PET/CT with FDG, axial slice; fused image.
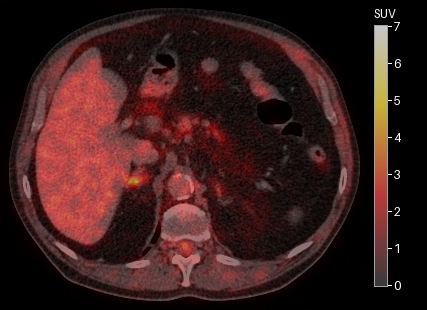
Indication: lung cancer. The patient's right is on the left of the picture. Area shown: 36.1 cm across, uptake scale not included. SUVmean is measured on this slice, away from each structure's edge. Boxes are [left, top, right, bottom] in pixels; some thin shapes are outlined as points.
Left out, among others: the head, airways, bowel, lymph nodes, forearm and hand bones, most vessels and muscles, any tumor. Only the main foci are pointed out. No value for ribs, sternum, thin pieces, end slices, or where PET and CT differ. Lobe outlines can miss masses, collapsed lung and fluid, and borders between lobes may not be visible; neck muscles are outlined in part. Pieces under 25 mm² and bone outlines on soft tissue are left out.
The slice passes through the abdomen.
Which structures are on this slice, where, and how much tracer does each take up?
Outlined structures:
Left adrenal gland: [215, 183, 230, 205]
Right adrenal gland: [125, 167, 144, 188]
Liver: [35, 47, 150, 243] and [148, 118, 157, 128]; SUVmean 2.1
Pancreas: [177, 115, 197, 131]
Spleen: [291, 209, 301, 220]
Stomach: [140, 49, 177, 95]; SUVmean 1.0
Aorta: [168, 173, 193, 198]; SUVmean 1.6
Inferior vena cava: [132, 144, 157, 165]; SUVmean 1.5
Portal and splenic vein: [118, 119, 130, 131] and [258, 179, 271, 189]
Left deep back muscles: [194, 261, 267, 288]; SUVmean 0.9
Right deep back muscles: [103, 264, 179, 288]; SUVmean 0.8
Vertebrae (parts of two levels): [165, 204, 204, 218] and [192, 232, 208, 240] and [172, 255, 199, 285]
Right ribs: [32, 121, 39, 128] and [23, 175, 30, 197] and [55, 243, 76, 258] and [126, 260, 149, 267]
Left ribs: [326, 112, 336, 123] and [340, 167, 345, 192] and [289, 241, 311, 255] and [216, 254, 239, 265]
A focus of increased uptake lies at the edge of the right adrenal gland, at [130, 179, 137, 182]; peak SUV 4.8 in this picture.